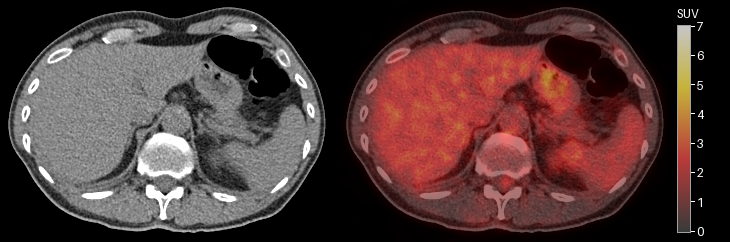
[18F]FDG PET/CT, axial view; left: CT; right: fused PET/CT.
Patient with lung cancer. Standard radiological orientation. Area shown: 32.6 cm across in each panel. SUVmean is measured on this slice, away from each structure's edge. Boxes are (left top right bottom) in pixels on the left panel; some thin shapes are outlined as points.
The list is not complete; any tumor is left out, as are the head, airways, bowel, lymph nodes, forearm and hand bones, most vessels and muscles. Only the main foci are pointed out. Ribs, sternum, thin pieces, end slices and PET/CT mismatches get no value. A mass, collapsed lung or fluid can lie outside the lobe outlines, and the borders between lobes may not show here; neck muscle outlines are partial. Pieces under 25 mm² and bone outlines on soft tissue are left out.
Abdomen.
[{"structure": "left adrenal gland", "location": "(196 119 214 135)"}, {"structure": "right adrenal gland", "location": "(126 125 137 149)"}, {"structure": "liver", "location": "(30 41 206 181)", "uptake": "SUVmean about 2.4"}, {"structure": "pancreas", "location": "(210 113 251 138)"}, {"structure": "spleen", "location": "(226 105 305 190)", "uptake": "SUVmean about 2.0"}, {"structure": "stomach", "location": "(195 61 242 115)", "uptake": "SUVmean about 2.8"}, {"structure": "aorta", "location": "(161 107 189 133)", "uptake": "SUVmean about 1.9"}, {"structure": "inferior vena cava", "location": "(132 108 152 124)", "uptake": "SUVmean about 2.2"}, {"structure": "left deep back muscles", "location": "(170 193 246 223)", "uptake": "SUVmean about 0.7"}, {"structure": "right deep back muscles", "location": "(95 191 157 218)", "uptake": "SUVmean about 0.8"}, {"structure": "vertebrae (parts of two levels)", "location": "(147 133 188 150) and (138 165 143 172) and (169 173 180 176) and (146 185 152 193) and outline 152,190 158,191 164,196 175,190 180,193 180,197 169,199 165,207 165,218 159,217 161,207 158,199 149,197"}, {"structure": "right ribs", "location": "(49 48 72 63) and (29 79 38 92) and (22 105 29 120) and (22 134 29 152) and (39 167 52 181) and (82 191 109 198)"}, {"structure": "left ribs", "location": "(276 50 288 64) and (295 74 305 87) and (307 104 312 116) and (303 141 309 156) and (272 177 286 192) and (215 193 235 201)"}]